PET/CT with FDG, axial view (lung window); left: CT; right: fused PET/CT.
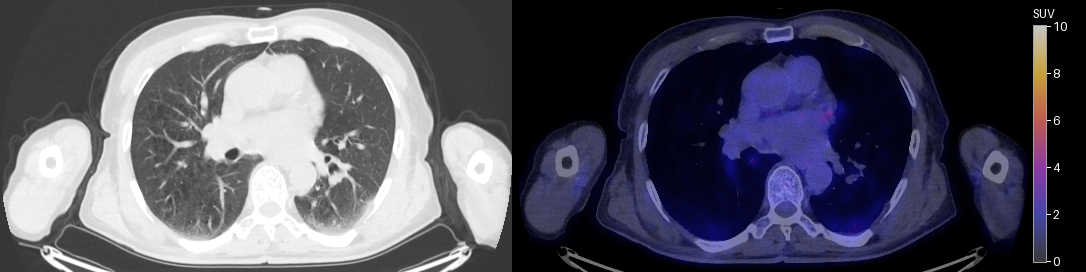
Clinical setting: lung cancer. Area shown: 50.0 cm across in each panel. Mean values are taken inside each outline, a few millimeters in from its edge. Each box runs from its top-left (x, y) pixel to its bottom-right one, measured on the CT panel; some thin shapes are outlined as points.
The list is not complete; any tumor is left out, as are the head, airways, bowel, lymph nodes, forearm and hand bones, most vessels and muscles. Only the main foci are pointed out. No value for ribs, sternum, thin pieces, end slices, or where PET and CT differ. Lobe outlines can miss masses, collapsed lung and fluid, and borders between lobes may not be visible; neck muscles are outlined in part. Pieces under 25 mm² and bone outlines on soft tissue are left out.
Chest.
| Structure | Location | Uptake |
|---|---|---|
| left lower lobe | (294, 155) to (382, 233) | SUVmean 1.1 |
| right lower lobe | (167, 154) to (262, 239) | SUVmean 1.0 |
| left upper lobe | (266, 38) to (394, 180) | SUVmean 0.5 |
| right upper lobe | (131, 43) to (267, 225) | SUVmean 0.5 |
| left atrium | (256, 115) to (304, 152) | SUVmean 1.6 |
| aorta | (228, 66) to (273, 108) and (289, 161) to (316, 191) | SUVmean 1.8 |
| pulmonary artery | (271, 60) to (303, 93) and (212, 127) to (244, 152) | SUVmean 1.8 |
| left deep back muscles | (276, 229) to (307, 249) | SUVmean 0.8 |
| right deep back muscles | (233, 228) to (266, 248) | SUVmean 0.9 |
| left humerus | (467, 150) to (491, 182) | SUVmean 0.5 |
| right humerus | (39, 145) to (62, 176) | SUVmean 0.4 |
| sternum | (248, 26) to (277, 42) | - |
| vertebrae (parts of two levels) | (237, 166) to (301, 237) and (264, 226) to (274, 236) | SUVmean 1.9 |
| right ribs | (134, 70) to (151, 95) and (123, 125) to (131, 151) and (131, 183) to (152, 220) and outline (238, 223) (237, 230) (228, 241) (211, 248) (193, 251) (181, 242) (199, 243) (214, 240) | - |
| left ribs | (385, 78) to (399, 107) and (393, 132) to (402, 159) and (368, 182) to (389, 217) and outline (301, 224) (309, 230) (328, 237) (343, 237) (351, 231) (354, 235) (344, 245) (328, 245) (308, 237) (307, 233) (303, 232) | - |